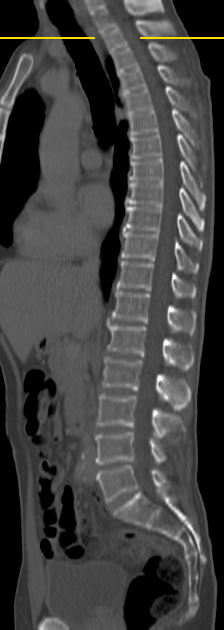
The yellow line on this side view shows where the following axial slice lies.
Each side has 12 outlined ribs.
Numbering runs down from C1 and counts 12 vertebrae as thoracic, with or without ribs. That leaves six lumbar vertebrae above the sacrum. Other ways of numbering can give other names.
The line crosses the T2 vertebral body.
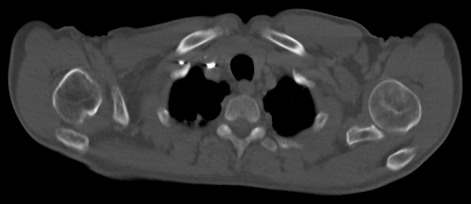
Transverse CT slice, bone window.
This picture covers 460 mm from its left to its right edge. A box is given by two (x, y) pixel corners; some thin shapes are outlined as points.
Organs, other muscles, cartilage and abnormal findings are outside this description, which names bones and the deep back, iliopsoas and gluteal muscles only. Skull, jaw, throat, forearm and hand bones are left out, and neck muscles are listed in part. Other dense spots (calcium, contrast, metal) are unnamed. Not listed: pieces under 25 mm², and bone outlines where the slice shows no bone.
| Structure | Location |
|---|---|
| T2 vertebra | (225, 96)-(259, 121) and outline (221, 125) (223, 130) (231, 131) (238, 139) (244, 139) (249, 134) (257, 136) (263, 131) (264, 133) (249, 141) (238, 158) (237, 148) (232, 141) (225, 136) (218, 135) (217, 130) |
| part of T3 | (261, 137)-(276, 150) and (251, 127)-(262, 135) and (223, 125)-(230, 130) |
| left 1st rib | (292, 66)-(315, 87) |
| left 2nd rib | (314, 113)-(327, 130) |
| left 3rd rib | (279, 139)-(299, 147) |
| right 1st rib | (171, 64)-(190, 78) |
| right 2nd rib | (158, 110)-(168, 126) |
| left clavicle | (262, 28)-(306, 57) |
| right clavicle | (175, 27)-(223, 55) |
| left humerus | (368, 79)-(421, 133) |
| right humerus | (52, 67)-(102, 126) |
| left scapula | (346, 122)-(387, 144) and (386, 147)-(414, 171) |
| right scapula | (57, 127)-(87, 153) and (111, 89)-(128, 126) |
| left deep back muscles | (245, 145)-(273, 170) |
| right deep back muscles | (203, 139)-(233, 166) |